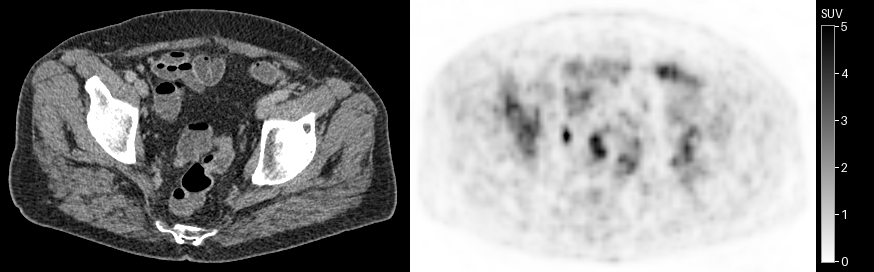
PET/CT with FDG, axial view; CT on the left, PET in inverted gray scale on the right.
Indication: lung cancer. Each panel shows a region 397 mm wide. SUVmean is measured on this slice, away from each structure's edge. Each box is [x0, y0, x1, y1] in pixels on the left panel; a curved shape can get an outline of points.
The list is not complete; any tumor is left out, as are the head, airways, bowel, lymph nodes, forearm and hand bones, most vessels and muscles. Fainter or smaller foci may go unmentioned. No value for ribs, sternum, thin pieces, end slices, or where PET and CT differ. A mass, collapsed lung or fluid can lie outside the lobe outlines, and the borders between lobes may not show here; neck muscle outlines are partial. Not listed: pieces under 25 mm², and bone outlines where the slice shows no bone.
Pelvis.
Left iliac artery: [262, 90, 289, 101]. Right iliac artery at [125, 71, 135, 81]. Left iliac vein at [256, 102, 273, 118]. Right iliac vein at [134, 79, 147, 97]. Left gluteus maximus, [224, 182, 364, 243], SUVmean about 0.6. The right gluteus maximus is at [37, 147, 150, 238], SUVmean about 0.6. The left gluteus medius is at [316, 118, 369, 189], SUVmean about 0.7. Right gluteus medius [33, 82, 70, 157]: SUVmean about 0.8. Left gluteus minimus, outline 341,111 347,114 347,118 334,152 314,178 296,183 318,152 331,121, SUVmean about 0.6. Right gluteus minimus, [62, 79, 101, 152], SUVmean about 1.0. The left iliopsoas is at [271, 85, 336, 118], SUVmean about 1.0. The right iliopsoas is at [77, 56, 135, 103], SUVmean about 1.0. The left hip bone is at [252, 113, 316, 185], SUVmean about 1.6. Right hip bone, [85, 77, 138, 163], SUVmean about 2.5. Sacrum outline 157,221 161,222 166,230 184,226 208,233 214,230 216,232 203,237 198,245 194,245 191,238 182,238 179,243 171,232 160,231: SUVmean about 0.9.
There is increased uptake outside the named organs at [182, 137, 193, 155] and [154, 131, 158, 140] (highest among them: peak over SUV 5, where the scale ends).